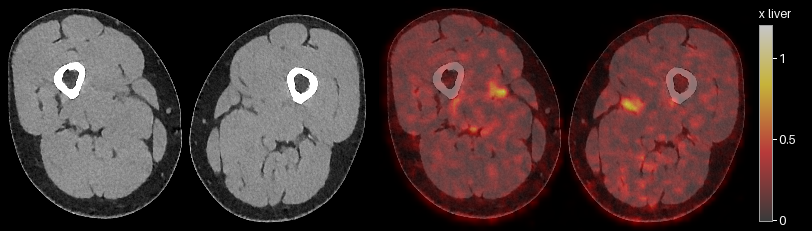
[18F]FDG PET/CT, transverse slice; CT on the left, PET fused with CT on the right.
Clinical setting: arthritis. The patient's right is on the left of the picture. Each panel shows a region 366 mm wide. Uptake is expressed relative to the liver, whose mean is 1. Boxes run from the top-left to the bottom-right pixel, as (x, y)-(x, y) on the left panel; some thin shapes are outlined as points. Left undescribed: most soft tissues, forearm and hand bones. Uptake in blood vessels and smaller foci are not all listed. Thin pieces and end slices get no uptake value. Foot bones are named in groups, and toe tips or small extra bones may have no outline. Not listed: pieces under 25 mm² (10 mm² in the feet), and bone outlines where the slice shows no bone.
Thighs.
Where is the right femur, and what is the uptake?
At (53, 60)-(86, 98); mean uptake 0.2 times the liver's.
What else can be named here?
Left femur: (286, 65)-(317, 102); mean uptake 0.2 times the liver's